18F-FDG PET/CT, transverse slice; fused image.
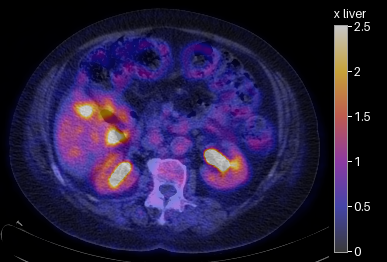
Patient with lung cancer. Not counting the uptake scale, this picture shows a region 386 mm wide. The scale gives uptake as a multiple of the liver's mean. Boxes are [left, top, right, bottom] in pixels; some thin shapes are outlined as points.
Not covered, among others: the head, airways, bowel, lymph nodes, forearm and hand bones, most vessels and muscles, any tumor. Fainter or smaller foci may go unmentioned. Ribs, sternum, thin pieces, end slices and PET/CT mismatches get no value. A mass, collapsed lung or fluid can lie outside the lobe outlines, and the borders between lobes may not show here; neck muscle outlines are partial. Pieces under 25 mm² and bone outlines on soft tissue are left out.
Abdomen.
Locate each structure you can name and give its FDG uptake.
[{"structure": "gallbladder", "location": "[94, 87, 123, 108]"}, {"structure": "left kidney", "location": "[199, 141, 246, 187]", "uptake": "mean uptake 1.3 times the liver's"}, {"structure": "right kidney", "location": "[95, 154, 139, 193]", "uptake": "mean uptake 1.3 times the liver's"}, {"structure": "liver", "location": "[54, 87, 115, 178]", "uptake": "here 1.0 times the whole liver's mean outside the foci"}, {"structure": "pancreas", "location": "[146, 108, 170, 130]", "uptake": "mean uptake 0.5 times the liver's"}, {"structure": "aorta", "location": "[169, 136, 189, 154]", "uptake": "mean uptake 0.9 times the liver's"}, {"structure": "inferior vena cava", "location": "[141, 131, 163, 149]", "uptake": "mean uptake 0.8 times the liver's"}, {"structure": "left deep back muscles", "location": "[169, 206, 221, 231]", "uptake": "mean uptake 0.4 times the liver's"}, {"structure": "right deep back muscles", "location": "[104, 204, 154, 225]", "uptake": "mean uptake 0.4 times the liver's"}, {"structure": "left psoas", "location": "[188, 172, 194, 193]"}, {"structure": "right psoas", "location": "[139, 172, 147, 188]"}, {"structure": "vertebrae (parts of two levels)", "location": "[145, 159, 194, 211] and [153, 198, 162, 209] and [167, 200, 175, 208] and [158, 215, 163, 223]", "uptake": "mean uptake 0.9 times the liver's"}, {"structure": "right ribs", "location": "[53, 166, 62, 183] and [87, 194, 99, 202]"}]
On PET there is increased uptake at [204, 149, 237, 171], in or next to the left kidney (peak over 2.5 x liver, where the scale ends). Increased uptake in or close to the right kidney lies at [109, 162, 130, 186]; peak over 2.5 x liver, where the scale ends.
There is a focus of increased uptake over the liver (peak over 2.5 x liver, where the scale ends), at [107, 128, 124, 143]. There is a focus of increased uptake in the liver (peak over 2.5 x liver, where the scale ends), at [78, 105, 93, 117].